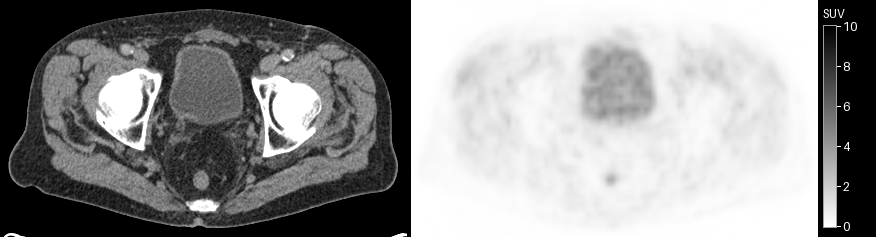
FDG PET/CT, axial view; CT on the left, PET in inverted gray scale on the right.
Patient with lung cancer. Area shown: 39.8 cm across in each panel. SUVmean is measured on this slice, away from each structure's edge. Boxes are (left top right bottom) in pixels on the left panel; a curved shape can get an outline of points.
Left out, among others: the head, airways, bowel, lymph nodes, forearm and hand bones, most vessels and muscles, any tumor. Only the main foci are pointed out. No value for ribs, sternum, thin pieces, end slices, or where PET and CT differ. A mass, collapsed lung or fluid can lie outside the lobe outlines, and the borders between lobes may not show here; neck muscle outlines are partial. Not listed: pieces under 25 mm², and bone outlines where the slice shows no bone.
The slice passes through the pelvis.
| Structure | Location | Uptake |
|---|---|---|
| urinary bladder | (170 45 242 122) | peak SUV 4.5 in this picture |
| left external iliac or femoral artery | (282 49 294 61) | - |
| right external iliac or femoral artery | (120 45 131 54) | - |
| left external iliac or femoral vein | (260 54 279 70) | SUVmean 1.0 |
| right external iliac or femoral vein | (134 48 148 62) | - |
| left gluteus maximus | outline 357,151 364,152 365,161 356,170 286,191 248,210 231,208 237,195 289,166 319,157 342,157 | SUVmean 0.6 |
| right gluteus maximus | outline 63,149 83,155 100,155 131,169 168,192 176,207 163,210 135,201 105,185 74,178 55,162 58,152 | SUVmean 0.7 |
| left gluteus medius | (334 143 350 154) | - |
| right gluteus medius | (45 91 82 148) | SUVmean 1.1 |
| left gluteus minimus | outline 340,94 344,95 345,103 341,122 327,138 320,141 320,135 331,124 332,117 337,110 | - |
| right gluteus minimus | outline 71,85 74,86 77,105 87,121 99,132 96,138 75,125 66,104 66,92 | - |
| left iliopsoas | (278 52 325 79) | SUVmean 1.5 |
| right iliopsoas | (86 46 130 71) | SUVmean 0.9 |
| left hip bone around the acetabulum | (251 75 313 156) | SUVmean 0.6 |
| right hip bone around the acetabulum | (101 68 161 150) | SUVmean 0.5 |
| coccyx or lowest sacrum | (188 200 216 211) | - |
| left femur | (273 83 321 132) | SUVmean 0.4 |
| right femur | (97 80 142 121) | SUVmean 0.3 |
Increased uptake in or close to the urinary bladder lies at (180 66 193 78), (188 108 195 114) and (225 78 230 86); brightest of these: peak SUV 4.4 in this picture.